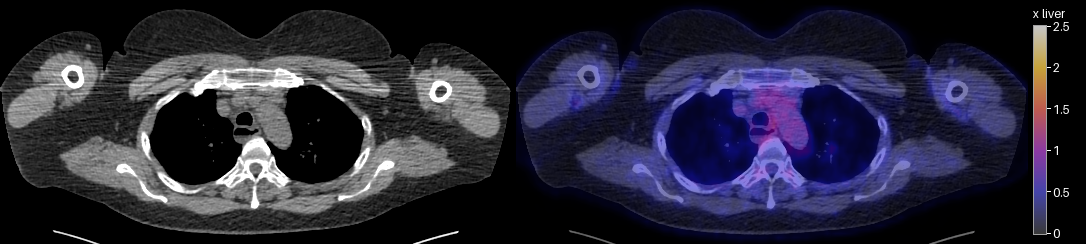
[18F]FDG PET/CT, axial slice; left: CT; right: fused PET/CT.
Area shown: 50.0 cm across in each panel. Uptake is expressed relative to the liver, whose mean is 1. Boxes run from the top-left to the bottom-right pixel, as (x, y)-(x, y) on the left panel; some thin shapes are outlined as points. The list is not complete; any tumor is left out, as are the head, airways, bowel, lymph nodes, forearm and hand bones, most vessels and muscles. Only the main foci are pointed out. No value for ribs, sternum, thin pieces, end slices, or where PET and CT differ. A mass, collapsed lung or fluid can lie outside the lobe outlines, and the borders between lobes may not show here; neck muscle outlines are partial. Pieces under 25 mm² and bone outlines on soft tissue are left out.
Thoracic level.
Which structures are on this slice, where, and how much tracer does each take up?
Lower lobe of the left lung: (284, 171)-(315, 182). The upper lobe of the left lung is at (267, 88)-(361, 181), about 0.3 x liver. The upper lobe of the right lung is at (152, 91)-(240, 184), about 0.3 x liver. Aorta: (265, 113)-(289, 144). The left paraspinal muscles are at (258, 181)-(288, 202), about 0.4 x liver. The right paraspinal muscles are at (221, 181)-(250, 202), about 0.5 x liver. Left humerus (429, 80)-(451, 101): about 0.3 x liver. The right humerus is at (61, 65)-(83, 88), about 0.2 x liver. Left scapula at (374, 160)-(392, 177) and (339, 195)-(353, 199) and (355, 182)-(370, 194). Right scapula: (117, 163)-(136, 176) and (139, 180)-(166, 201). Sternum: (225, 68)-(275, 88). The vertebrae (parts of two levels) are at (243, 138)-(270, 154) and outline (248, 160) (262, 160) (263, 161) (267, 161) (267, 170) (270, 172) (272, 175) (274, 175) (275, 177) (279, 178) (280, 182) (281, 183) (283, 183) (283, 185) (281, 185) (280, 187) (278, 187) (278, 186) (275, 184) (274, 182) (271, 182) (271, 181) (269, 180) (267, 177) (265, 176) (263, 176) (262, 177) (258, 176) (258, 175) (261, 173) (261, 171) (263, 170) (263, 166) (261, 165) (261, 163) (260, 162) (258, 162) (257, 160) (254, 160) (253, 162) (251, 162) (250, 164) (248, 165) (248, 171) (250, 172) (251, 174) (251, 177) (244, 177) (243, 179) (241, 179) (239, 182) (237, 182) (236, 184) (232, 185) (231, 187) (229, 187) (228, 185) (229, 181) (232, 179) (232, 177) (234, 177) (235, 175) (240, 174) (241, 172) (243, 171) (243, 169) (244, 168) (244, 163) (245, 163) (246, 161) and (252, 186)-(257, 207). Right ribs: (192, 74)-(211, 94) and (157, 92)-(176, 108) and (141, 132)-(150, 159) and (216, 158)-(242, 184) and (158, 172)-(199, 193). Left ribs at (291, 74)-(303, 87) and (322, 85)-(344, 100) and (361, 117)-(370, 133) and (351, 148)-(368, 176) and (269, 158)-(288, 182).